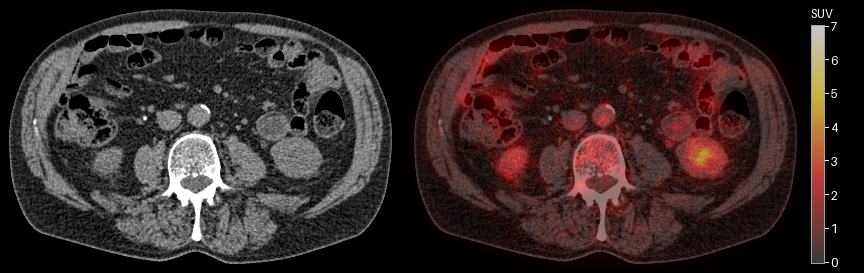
FDG PET/CT, axial view; CT on the left, PET fused with CT on the right.
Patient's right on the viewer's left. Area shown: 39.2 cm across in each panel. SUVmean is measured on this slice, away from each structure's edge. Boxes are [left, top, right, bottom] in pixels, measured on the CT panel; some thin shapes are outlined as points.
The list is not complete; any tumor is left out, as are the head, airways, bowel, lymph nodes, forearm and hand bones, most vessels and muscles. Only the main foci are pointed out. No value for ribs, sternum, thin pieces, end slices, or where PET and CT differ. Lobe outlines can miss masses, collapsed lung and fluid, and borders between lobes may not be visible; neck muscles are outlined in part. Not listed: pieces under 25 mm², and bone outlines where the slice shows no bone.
Abdomen.
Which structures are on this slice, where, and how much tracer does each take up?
The left kidney is at [270, 136, 322, 177], SUVmean about 2.6. The right kidney is at [95, 147, 121, 172], SUVmean about 2.5. The aorta is at [187, 104, 209, 126], SUVmean about 1.7. The inferior vena cava is at [158, 110, 180, 129], SUVmean about 1.1. The left deep back muscles are at [206, 201, 272, 249], SUVmean about 0.7. Right deep back muscles, [119, 206, 191, 248], SUVmean about 0.7. The left psoas is at [227, 138, 263, 183], SUVmean about 0.5. The right psoas is at [135, 144, 163, 186], SUVmean about 0.7. The vertebra is at outline 186,135 206,136 211,140 218,158 218,177 228,187 216,185 211,197 201,198 198,210 200,239 192,236 196,220 193,201 189,197 179,199 174,191 164,194 170,185 169,155 173,144, SUVmean about 1.8.
On PET there is increased uptake at [292, 151, 302, 161], in or next to the left kidney (peak SUV 4.4 in this picture).